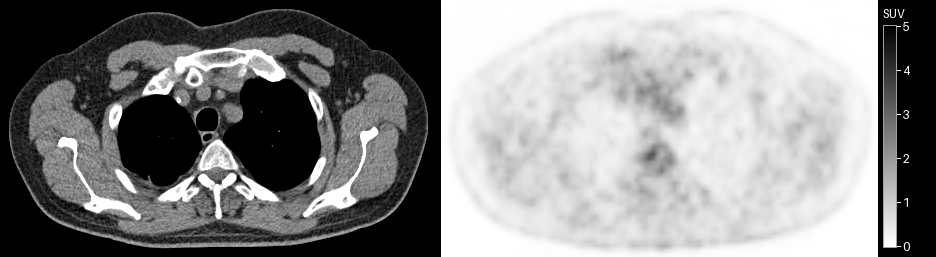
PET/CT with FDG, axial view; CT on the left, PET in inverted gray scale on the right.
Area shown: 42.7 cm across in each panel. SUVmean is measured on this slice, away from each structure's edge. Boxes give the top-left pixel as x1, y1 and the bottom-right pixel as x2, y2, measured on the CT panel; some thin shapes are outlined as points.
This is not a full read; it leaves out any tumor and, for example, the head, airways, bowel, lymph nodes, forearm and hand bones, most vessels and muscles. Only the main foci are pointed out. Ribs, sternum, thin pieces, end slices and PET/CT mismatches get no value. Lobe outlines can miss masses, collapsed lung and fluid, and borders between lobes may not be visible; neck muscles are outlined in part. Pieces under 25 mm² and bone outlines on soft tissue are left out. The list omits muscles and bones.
Thoracic level.
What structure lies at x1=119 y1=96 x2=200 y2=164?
Right upper lobe, SUVmean 0.4.
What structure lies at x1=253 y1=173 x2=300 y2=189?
Left lower lobe.
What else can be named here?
Left upper lobe: x1=224 y1=81 x2=318 y2=180; SUVmean 0.4